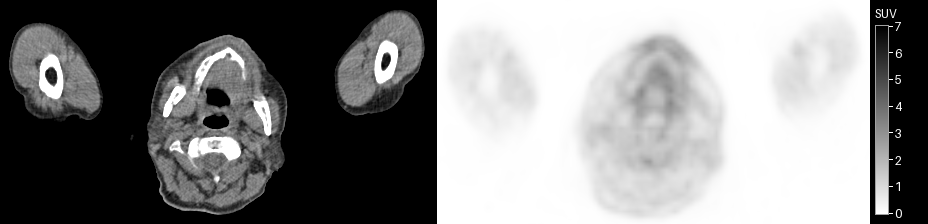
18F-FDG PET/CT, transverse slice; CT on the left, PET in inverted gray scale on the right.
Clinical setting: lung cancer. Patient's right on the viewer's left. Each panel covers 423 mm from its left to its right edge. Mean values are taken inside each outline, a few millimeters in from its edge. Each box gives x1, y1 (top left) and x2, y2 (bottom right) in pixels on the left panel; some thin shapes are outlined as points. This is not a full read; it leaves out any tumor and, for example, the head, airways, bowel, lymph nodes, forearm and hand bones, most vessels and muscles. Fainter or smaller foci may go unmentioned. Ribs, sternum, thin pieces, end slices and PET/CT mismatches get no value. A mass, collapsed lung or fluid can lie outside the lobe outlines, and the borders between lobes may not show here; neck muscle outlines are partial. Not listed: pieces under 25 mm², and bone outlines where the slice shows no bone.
Level of the upper cervical spine.
Left humerus, x1=375 y1=40 x2=397 y2=83, SUVmean 0.5. Right humerus x1=39 y1=53 x2=62 y2=98: SUVmean 0.4. Cervical vertebrae (parts of two levels), x1=200 y1=137 x2=239 y2=158 and x1=188 y1=139 x2=197 y2=156 and x1=169 y1=142 x2=182 y2=152, SUVmean 1.6.
There is a focus of increased uptake at the level of the upper neck, over 4 cm in front of the spine (peak SUV 3.3 in this picture), at x1=217 y1=67 x2=231 y2=80.